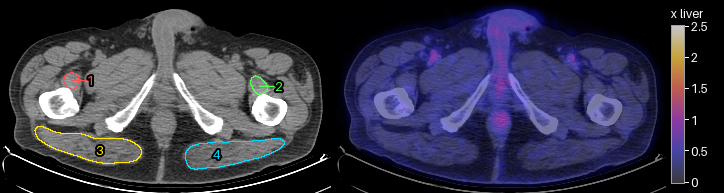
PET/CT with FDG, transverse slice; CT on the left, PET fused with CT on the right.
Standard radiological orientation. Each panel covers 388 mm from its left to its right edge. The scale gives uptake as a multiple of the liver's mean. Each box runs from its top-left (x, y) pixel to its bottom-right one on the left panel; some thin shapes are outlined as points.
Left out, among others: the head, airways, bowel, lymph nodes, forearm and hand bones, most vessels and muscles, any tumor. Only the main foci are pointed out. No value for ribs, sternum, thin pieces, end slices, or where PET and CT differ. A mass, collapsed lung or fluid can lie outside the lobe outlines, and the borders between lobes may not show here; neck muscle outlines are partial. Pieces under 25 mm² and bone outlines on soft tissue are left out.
Pelvic level.
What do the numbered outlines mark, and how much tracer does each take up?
1: right iliopsoas
2: left iliopsoas, mean uptake 0.3 times the liver's
3: right gluteus maximus, mean uptake 0.3 times the liver's
4: left gluteus maximus, mean uptake 0.3 times the liver's
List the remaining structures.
Left inferior pubic (ischiopubic) ramus and ischium: outline (173, 74) (181, 79) (202, 108) (221, 119) (222, 124) (217, 132) (208, 133) (199, 124) (175, 85); mean uptake 0.3 times the liver's
Right inferior pubic (ischiopubic) ramus and ischium: outline (152, 75) (153, 83) (131, 119) (118, 132) (109, 129) (106, 119) (124, 109); mean uptake 0.4 times the liver's
Left femur: (252, 94) to (287, 125); mean uptake 0.3 times the liver's
Right femur: (39, 87) to (77, 118); mean uptake 0.4 times the liver's